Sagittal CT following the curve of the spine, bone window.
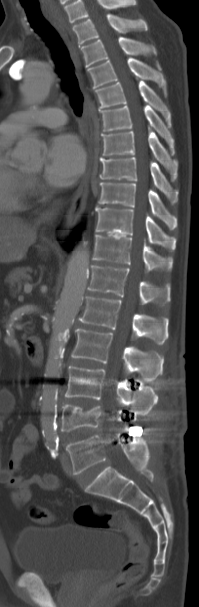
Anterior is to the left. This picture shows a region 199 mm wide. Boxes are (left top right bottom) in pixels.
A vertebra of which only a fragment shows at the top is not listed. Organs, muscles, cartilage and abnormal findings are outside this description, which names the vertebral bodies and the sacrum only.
The vertebral bodies shown are:
- T1: (66 1 86 19) (only partly shown)
- T2: (74 21 97 41)
- T3: (84 42 105 63)
- T4: (91 63 114 85)
- T5: (98 83 124 106)
- T6: (102 108 131 130)
- T7: (103 132 135 154)
- T8: (102 158 136 179)
- T9: (100 183 135 206)
- T10: (98 209 133 233)
- T11: (95 236 131 262)
- T12: (90 266 126 295)
- L1: (83 297 119 326)
- L2: (72 330 111 361)
- L3: (67 368 103 398)
- L4: (61 405 99 431)
- L5: (67 436 104 473)
- Sacrum and coccyx: (84 465 172 595)